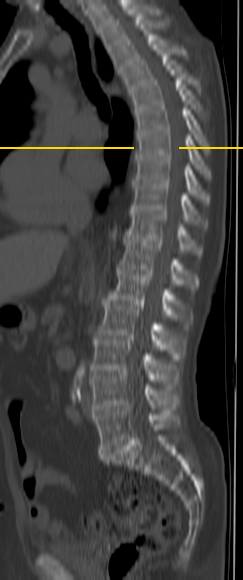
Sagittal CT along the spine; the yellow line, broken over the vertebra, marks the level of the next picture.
Level: T8.
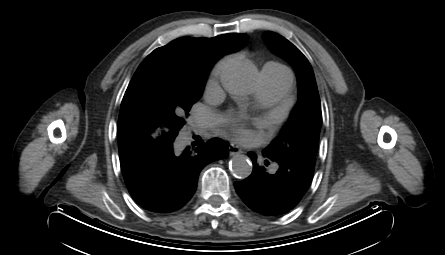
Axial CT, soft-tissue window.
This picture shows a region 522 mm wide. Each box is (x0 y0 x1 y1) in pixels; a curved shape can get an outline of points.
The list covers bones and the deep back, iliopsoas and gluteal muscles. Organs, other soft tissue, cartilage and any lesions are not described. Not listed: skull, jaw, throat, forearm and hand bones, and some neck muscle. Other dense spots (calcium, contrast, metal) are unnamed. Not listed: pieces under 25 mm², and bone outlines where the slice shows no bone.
Labeled structures:
- Part of T7: (212 220 217 227)
- T8: (202 168 229 199) and (195 204 240 218)
- Left rib 4: (303 50 312 61)
- Left rib 5: (321 101 328 126)
- Left rib 6: (320 140 326 160)
- Left rib 7: (311 173 321 192)
- Left rib 8: (274 208 301 224)
- Right rib 4: (144 39 161 55)
- Right rib 5: (115 79 128 104)
- Right rib 6: (109 121 115 141)
- Right rib 7: (112 155 119 176)
- Right rib 8: (123 194 148 220)
- Sternum: (213 21 239 34)
- Left humerus: (378 126 396 148)
- Right humerus: (48 120 65 143)
- Left scapula: outline 333,196 335,196 335,199 328,210 311,222 309,220 310,216
- Right scapula: (104 194 123 218)
- Left paraspinal muscles: (220 216 253 232)
- Right paraspinal muscles: (174 215 209 230)